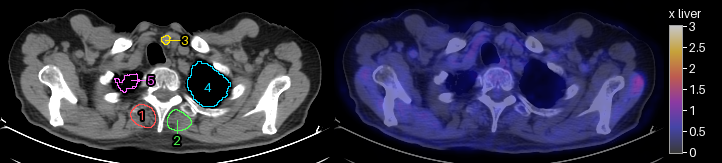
[18F]FDG PET/CT, transverse slice; left: CT; right: fused PET/CT.
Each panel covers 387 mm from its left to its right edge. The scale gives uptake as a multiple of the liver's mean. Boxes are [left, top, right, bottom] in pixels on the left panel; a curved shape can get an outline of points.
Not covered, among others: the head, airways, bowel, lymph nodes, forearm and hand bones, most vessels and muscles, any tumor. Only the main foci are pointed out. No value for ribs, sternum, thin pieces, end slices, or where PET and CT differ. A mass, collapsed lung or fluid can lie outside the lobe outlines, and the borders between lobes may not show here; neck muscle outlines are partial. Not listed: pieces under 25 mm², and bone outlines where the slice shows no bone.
Level of the thoracic inlet.
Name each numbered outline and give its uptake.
1: right deep back muscles, mean uptake 0.5 times the liver's
2: left deep back muscles, mean uptake 0.4 times the liver's
3: left thyroid lobe
4: left upper lobe, mean uptake 0.3 times the liver's
5: right upper lobe
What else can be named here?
Right thyroid lobe: [143, 35, 151, 42]
Left clavicle: [191, 37, 208, 51]
Right clavicle: [113, 38, 131, 52]
Left scapula: outline 280,76 288,77 290,84 277,98 275,131 267,133 262,129 265,115 261,111 249,113 257,106 269,84; mean uptake 0.4 times the liver's
Right scapula: [39, 65, 76, 125]; mean uptake 0.4 times the liver's
Vertebrae (parts of two levels): [149, 68, 178, 93] and outline 149,95 161,103 179,101 168,109 159,131 158,113 155,107 144,98 144,96 and [171, 96, 180, 100] and [181, 103, 194, 115]; mean uptake 0.6 times the liver's
Right ribs: [100, 72, 113, 83] and [105, 93, 119, 101]
Left ribs: [214, 63, 228, 73] and [231, 85, 243, 98] and outline 187,97 200,107 224,111 217,115 208,115 195,111